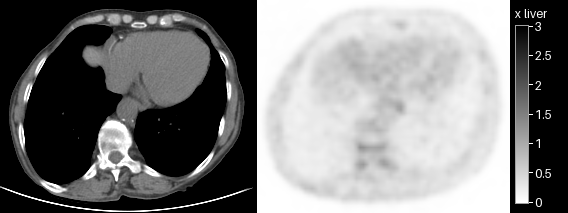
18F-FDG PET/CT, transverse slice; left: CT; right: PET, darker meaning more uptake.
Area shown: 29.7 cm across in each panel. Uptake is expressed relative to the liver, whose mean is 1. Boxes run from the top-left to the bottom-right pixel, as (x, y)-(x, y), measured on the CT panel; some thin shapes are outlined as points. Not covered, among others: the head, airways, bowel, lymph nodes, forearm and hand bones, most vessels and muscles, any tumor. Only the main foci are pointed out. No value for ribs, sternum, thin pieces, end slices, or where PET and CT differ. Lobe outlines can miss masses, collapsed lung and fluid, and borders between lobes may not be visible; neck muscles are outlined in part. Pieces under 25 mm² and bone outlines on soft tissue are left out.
Lower chest and upper abdomen.
Anatomy and uptake:
Liver: (82, 45)-(100, 65)
Lower lobe of the left lung: (135, 88)-(226, 175); about 0.3 x liver
Lower lobe of the right lung: (24, 60)-(121, 183); about 0.3 x liver
Middle lobe of the right lung: outline (86, 25) (107, 26) (111, 32) (103, 41) (83, 43) (78, 53) (80, 59) (65, 66) (43, 87) (32, 88) (47, 58) (73, 30); about 0.3 x liver
Upper lobe of the left lung: (199, 51)-(226, 96) and (199, 30)-(207, 39)
Heart muscle: outline (191, 36) (203, 42) (209, 51) (207, 73) (187, 98) (172, 104) (160, 104) (153, 97) (165, 98) (180, 94) (198, 78) (205, 63) (204, 49) (198, 42) (188, 41) (153, 71) (145, 83) (142, 80) (142, 71) (174, 44)
Left atrium: (144, 90)-(149, 95)
Right atrium: (104, 47)-(137, 88); about 0.8 x liver
Left ventricle: (145, 41)-(204, 97); about 0.6 x liver
Right ventricle: (118, 31)-(191, 71); about 0.6 x liver
Aorta: (117, 98)-(137, 120); about 0.7 x liver
IVC: (105, 77)-(127, 92)
Left paraspinal muscles: (120, 171)-(162, 190); about 0.4 x liver
Right paraspinal muscles: (75, 173)-(112, 197); about 0.4 x liver
Sternum: (137, 23)-(142, 26)
Vertebrae (parts of three levels): (104, 121)-(126, 132) and (98, 132)-(139, 172) and (112, 169)-(119, 179); about 1.1 x liver
Right ribs: (35, 58)-(44, 75) and (24, 84)-(31, 102) and (19, 125)-(23, 149) and (83, 165)-(96, 179) and (42, 181)-(65, 192)
Left ribs: (219, 52)-(228, 66) and (226, 82)-(230, 99) and (218, 118)-(223, 135) and (189, 153)-(212, 176) and (137, 162)-(159, 175)